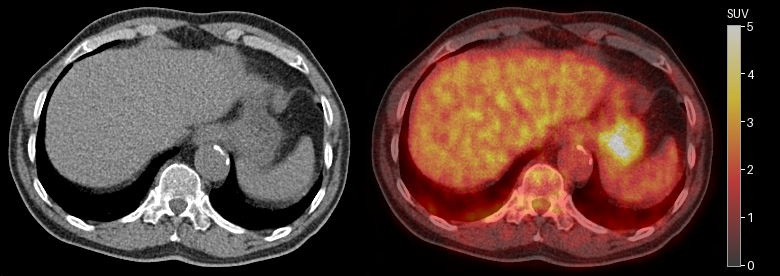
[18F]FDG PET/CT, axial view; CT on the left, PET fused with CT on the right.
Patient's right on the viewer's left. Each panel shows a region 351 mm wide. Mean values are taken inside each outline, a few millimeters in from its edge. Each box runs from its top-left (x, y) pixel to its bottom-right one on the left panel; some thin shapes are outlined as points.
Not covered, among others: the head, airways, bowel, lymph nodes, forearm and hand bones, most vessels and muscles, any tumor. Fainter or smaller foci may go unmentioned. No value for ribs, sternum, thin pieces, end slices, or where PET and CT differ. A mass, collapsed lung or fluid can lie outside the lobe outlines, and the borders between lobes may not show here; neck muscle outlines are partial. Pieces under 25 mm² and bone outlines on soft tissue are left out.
Level of the lung bases and upper abdomen.
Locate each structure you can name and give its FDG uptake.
The liver is at (46, 44) to (241, 185), SUVmean 2.6. Left lower lobe outline (233, 161) (239, 187) (256, 206) (262, 208) (287, 208) (298, 203) (319, 178) (321, 182) (309, 205) (292, 222) (282, 227) (251, 230) (225, 219) (209, 199) (211, 192) (221, 188) (228, 179): SUVmean 1.2. Right lower lobe outline (68, 66) (45, 104) (42, 132) (45, 159) (63, 183) (89, 194) (121, 191) (159, 155) (176, 149) (176, 153) (168, 157) (153, 175) (138, 207) (118, 219) (94, 220) (74, 216) (60, 207) (40, 182) (36, 157) (40, 115) (52, 84): SUVmean 1.4. Right middle lobe at (91, 41) to (116, 53). Spleen, (239, 137) to (313, 197), SUVmean 1.9. Stomach, (229, 98) to (281, 167), SUVmean 4.1. The aorta is at (194, 144) to (228, 180), SUVmean 1.8. The inferior vena cava is at (151, 132) to (175, 150), SUVmean 2.9. Left deep back muscles, (182, 225) to (244, 253), SUVmean 1.0. Right deep back muscles (105, 221) to (168, 245): SUVmean 1.0. Vertebrae (parts of two levels), (145, 164) to (208, 230) and (171, 232) to (178, 240), SUVmean 2.3. Right ribs: (66, 41) to (91, 62) and (34, 92) to (45, 117) and (28, 137) to (35, 160) and (34, 180) to (50, 205) and (123, 191) to (155, 221) and (68, 215) to (93, 230). Left ribs at (291, 55) to (307, 71) and (322, 97) to (332, 125) and (325, 144) to (332, 168) and (310, 191) to (324, 213) and outline (204, 196) (207, 197) (210, 207) (217, 215) (231, 225) (238, 226) (242, 231) (228, 230) (217, 224) (211, 216) (205, 213) (201, 205) and (265, 228) to (290, 240).